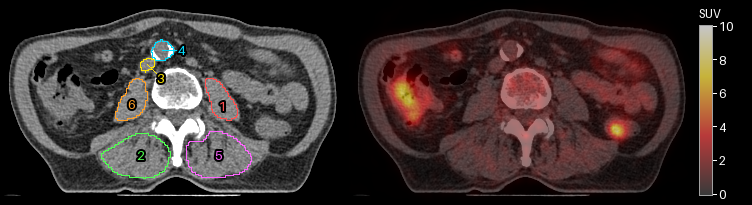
FDG PET/CT, axial view; left: CT; right: fused PET/CT.
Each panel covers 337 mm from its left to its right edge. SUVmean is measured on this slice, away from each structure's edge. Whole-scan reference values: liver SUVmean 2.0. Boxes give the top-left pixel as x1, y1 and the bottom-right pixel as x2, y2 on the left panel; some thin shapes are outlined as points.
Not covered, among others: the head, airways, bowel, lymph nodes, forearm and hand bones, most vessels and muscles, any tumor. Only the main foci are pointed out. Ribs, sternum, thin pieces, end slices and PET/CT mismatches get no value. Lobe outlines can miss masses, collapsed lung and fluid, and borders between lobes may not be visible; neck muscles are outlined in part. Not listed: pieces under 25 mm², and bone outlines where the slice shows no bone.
The slice passes through the abdomen.
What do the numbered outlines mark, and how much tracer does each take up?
1: left psoas, SUVmean about 0.7
2: right deep back muscles, SUVmean about 0.8
3: inferior vena cava
4: aorta, SUVmean about 1.2, below the liver
5: left deep back muscles, SUVmean about 1.0
6: right psoas, SUVmean about 0.9
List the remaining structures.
Vertebrae (parts of two levels): x1=152 y1=68 x2=202 y2=109 and outline 188,119 197,125 197,132 194,130 184,136 180,144 180,163 174,164 171,139 155,128 161,121 167,121 177,131 and x1=197 y1=119 x2=204 y2=134; SUVmean about 2.1
There is increased uptake outside the named organs at x1=45 y1=80 x2=70 y2=121 and x1=261 y1=123 x2=275 y2=137 (highest among them: peak SUV 8.2 in this picture).